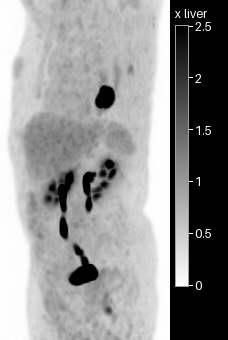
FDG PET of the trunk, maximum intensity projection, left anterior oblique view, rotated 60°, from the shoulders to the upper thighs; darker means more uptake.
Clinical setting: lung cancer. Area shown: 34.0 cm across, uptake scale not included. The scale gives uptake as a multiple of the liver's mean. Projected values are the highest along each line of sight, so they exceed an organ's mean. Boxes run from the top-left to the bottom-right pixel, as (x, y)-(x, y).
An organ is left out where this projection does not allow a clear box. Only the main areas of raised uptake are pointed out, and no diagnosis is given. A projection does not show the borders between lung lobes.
| Structure | Location | Uptake |
|---|---|---|
| liver | (20, 112)-(95, 183) | around 1.1 on the scale as projected |
| spleen | (98, 118)-(136, 160) | around 1.0 on the scale as projected |
| left kidney | (83, 154)-(126, 208) | peak above the display maximum of 2.5 x liver |
| right kidney | (32, 164)-(85, 215) | peak above the display maximum of 2.5 x liver |
| bladder | (66, 264)-(102, 288) | peak above the display maximum of 2.5 x liver |
A focus of increased uptake lies in the left lung field, in or next to the lower lobe of the left lung, at (94, 85)-(116, 110); peak above the display maximum of 2.5 x liver.
Further increased uptake at (59, 217)-(68, 238) and (73, 244)-(89, 265) (highest among them: peak above the display maximum of 2.5 x liver) lies outside the named organs, though on this projection it may overlap them.